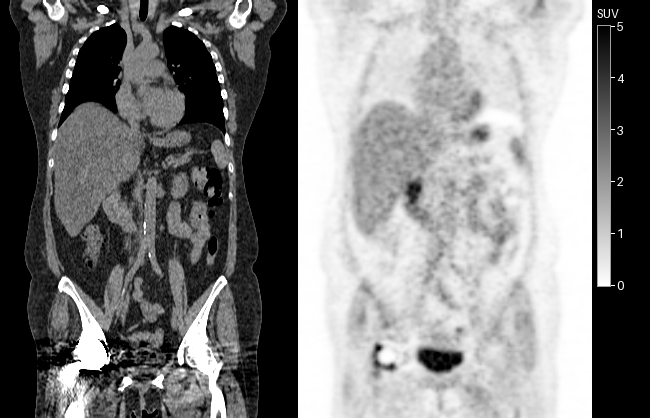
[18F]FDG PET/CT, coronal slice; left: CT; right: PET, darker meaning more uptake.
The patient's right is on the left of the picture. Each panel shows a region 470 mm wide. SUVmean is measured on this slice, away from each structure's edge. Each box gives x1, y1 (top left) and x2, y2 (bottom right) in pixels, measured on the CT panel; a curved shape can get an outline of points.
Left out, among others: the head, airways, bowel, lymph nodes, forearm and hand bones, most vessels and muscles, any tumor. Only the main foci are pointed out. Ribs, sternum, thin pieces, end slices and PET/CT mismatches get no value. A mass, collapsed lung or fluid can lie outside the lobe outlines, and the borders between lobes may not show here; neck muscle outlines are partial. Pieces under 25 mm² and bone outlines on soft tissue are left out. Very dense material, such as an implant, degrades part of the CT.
The plane lies in the middle of the trunk.
Anatomy and uptake:
Urinary bladder: x1=118 y1=345 x2=164 y2=372; peak above SUV 5, the top of the scale
Liver: x1=54 y1=103 x2=146 y2=235; SUVmean 1.9
Left lower lobe: x1=179 y1=92 x2=223 y2=132; SUVmean 0.3, well below the liver
Right lower lobe: outline 70,86 87,86 98,90 113,99 116,110 110,110 105,104 96,100 85,100 71,108 59,125 65,97; SUVmean 0.5, well below the liver
Right middle lobe: x1=70 y1=71 x2=119 y2=98; SUVmean 0.7, well below the liver
Left upper lobe: x1=163 y1=26 x2=219 y2=104; SUVmean 0.6, well below the liver
Right upper lobe: x1=73 y1=24 x2=125 y2=74; SUVmean 0.6, well below the liver
Pancreas: x1=165 y1=156 x2=190 y2=168
Spleen: x1=210 y1=141 x2=227 y2=166; SUVmean 2.0, similar to the liver
Stomach: x1=153 y1=131 x2=190 y2=147; SUVmean 2.2, above the liver
Left thyroid lobe: x1=148 y1=0 x2=156 y2=18
Right thyroid lobe: x1=129 y1=0 x2=139 y2=18; SUVmean 1.3, below the liver
Myocardium: outline 165,88 173,88 183,96 183,117 172,126 152,125 149,121 151,116 157,122 168,122 177,115 179,110 176,97 167,93; SUVmean 1.6, below the liver
Left atrium: x1=142 y1=88 x2=162 y2=115; SUVmean 1.6, below the liver
Right atrium: x1=115 y1=84 x2=142 y2=121; SUVmean 1.5, below the liver
Left ventricle: x1=152 y1=92 x2=178 y2=121; SUVmean 2.0, similar to the liver
Aorta: x1=131 y1=43 x2=158 y2=85 and x1=143 y1=178 x2=155 y2=241; SUVmean 1.6, below the liver
Left iliac artery: x1=149 y1=242 x2=160 y2=273
Right iliac artery: outline 143,242 148,242 146,252 128,281 122,297 120,297 125,276 131,269 132,264 137,260
Left external iliac vein: x1=170 y1=315 x2=176 y2=329
Right iliac vein: x1=115 y1=298 x2=122 y2=316
Right common iliac vein: x1=135 y1=255 x2=138 y2=260
Inferior vena cava: x1=127 y1=156 x2=138 y2=173 and x1=128 y1=120 x2=138 y2=132 and x1=135 y1=189 x2=137 y2=196 and x1=139 y1=229 x2=141 y2=237; SUVmean 1.6, below the liver
Portal and splenic vein: x1=182 y1=150 x2=192 y2=156 and x1=167 y1=161 x2=171 y2=164
Pulmonary artery: x1=144 y1=60 x2=162 y2=76; SUVmean 1.6, below the liver
Left gluteus medius: x1=216 y1=287 x2=235 y2=350; SUVmean 1.4
Right gluteus medius: x1=52 y1=292 x2=67 y2=338; SUVmean 1.4
Left gluteus minimus: x1=207 y1=306 x2=221 y2=351; SUVmean 0.9
Right gluteus minimus: x1=68 y1=298 x2=80 y2=338; SUVmean 0.9
Left iliopsoas: outline 172,261 178,264 183,276 187,307 192,305 201,292 207,287 211,287 205,303 183,335 177,329 171,295 169,266 and x1=203 y1=379 x2=209 y2=391; SUVmean 1.0
Right iliopsoas: outline 115,268 122,270 122,286 119,291 119,299 109,321 102,329 88,310 88,307 83,303 77,289 87,294 98,306 103,306 107,283; SUVmean 0.8
Left ilium and acetabulum: outline 221,276 225,277 225,284 209,306 204,328 207,339 206,344 193,344 188,350 185,350 183,352 183,363 179,365 177,363 179,345 198,316 200,309 206,303 218,277; SUVmean 1.4
Left pubic bone: x1=151 y1=373 x2=162 y2=387
Right hip bone: outline 62,276 67,277 72,283 82,303 87,307 103,334 105,350 109,352 109,359 107,363 101,366 99,358 94,353 78,350 77,348 83,329 81,317 73,298 65,291 59,291 59,281; SUVmean 1.2
Right inferior pubic (ischiopubic) ramus: x1=120 y1=377 x2=133 y2=389
Left clavicle: x1=179 y1=7 x2=191 y2=16
Right clavicle: x1=98 y1=6 x2=107 y2=14
Left femur: x1=186 y1=343 x2=225 y2=417; SUVmean 0.9
Right femur: x1=70 y1=339 x2=107 y2=391 and x1=64 y1=397 x2=79 y2=417; SUVmean 0.8
Left humerus: x1=229 y1=0 x2=250 y2=27; SUVmean 1.5
Right humerus: x1=43 y1=0 x2=63 y2=20; SUVmean 1.1
Right ribs: x1=106 y1=21 x2=114 y2=25 and x1=90 y1=28 x2=98 y2=33 and x1=79 y1=37 x2=84 y2=42 and x1=73 y1=49 x2=77 y2=55 and x1=69 y1=60 x2=75 y2=66 and x1=66 y1=69 x2=70 y2=78 and x1=62 y1=84 x2=68 y2=93 and x1=59 y1=103 x2=63 y2=111 and x1=52 y1=129 x2=56 y2=140 and x1=49 y1=159 x2=52 y2=166
Left ribs: x1=172 y1=22 x2=180 y2=27 and x1=188 y1=28 x2=197 y2=33 and x1=203 y1=41 x2=209 y2=46 and x1=210 y1=52 x2=216 y2=59 and x1=215 y1=64 x2=220 y2=70 and x1=218 y1=75 x2=223 y2=83 and x1=221 y1=90 x2=225 y2=98 and x1=223 y1=109 x2=227 y2=119 and x1=224 y1=135 x2=228 y2=143 and x1=228 y1=163 x2=232 y2=171 and x1=229 y1=193 x2=231 y2=198
There is also increased uptake at x1=110 y1=184 x2=121 y2=201 (peak SUV 4.8 in this picture).